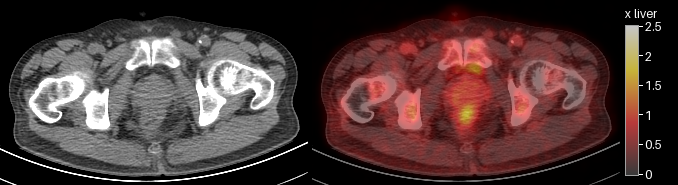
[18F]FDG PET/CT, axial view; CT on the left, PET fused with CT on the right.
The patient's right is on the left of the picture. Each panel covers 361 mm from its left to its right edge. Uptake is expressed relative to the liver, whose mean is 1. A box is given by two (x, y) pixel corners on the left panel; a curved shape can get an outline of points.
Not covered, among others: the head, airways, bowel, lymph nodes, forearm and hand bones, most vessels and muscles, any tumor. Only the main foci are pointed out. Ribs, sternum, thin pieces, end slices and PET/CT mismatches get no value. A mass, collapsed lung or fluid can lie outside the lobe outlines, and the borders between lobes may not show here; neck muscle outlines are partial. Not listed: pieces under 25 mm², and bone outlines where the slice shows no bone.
Pelvic level.
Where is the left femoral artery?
At (199, 35)-(209, 45).
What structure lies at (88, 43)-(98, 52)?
Right femoral artery.
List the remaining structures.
Left acetabulum and ischium: (196, 78)-(225, 125); mean uptake 0.8 times the liver's
Right ischium: (85, 89)-(108, 129); mean uptake 0.9 times the liver's
Left iliopsoas: (210, 40)-(243, 57); mean uptake 0.4 times the liver's
Left femur: (207, 59)-(273, 108); mean uptake 0.4 times the liver's
Right pubic bone: (126, 40)-(149, 69); mean uptake 0.8 times the liver's
Right gluteus maximus: (34, 125)-(142, 165); mean uptake 0.4 times the liver's
Right iliopsoas: (63, 50)-(90, 67); mean uptake 0.5 times the liver's
Left pubic bone: (152, 38)-(178, 67); mean uptake 0.9 times the liver's
Left gluteus maximus: (170, 109)-(276, 162); mean uptake 0.3 times the liver's
Right femur: (29, 71)-(89, 122); mean uptake 0.5 times the liver's